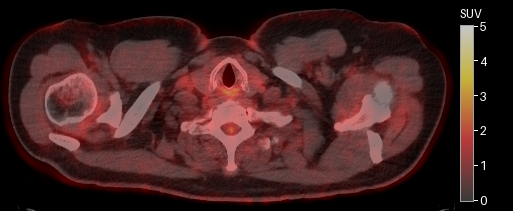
18F-FDG PET/CT, axial view; fused image.
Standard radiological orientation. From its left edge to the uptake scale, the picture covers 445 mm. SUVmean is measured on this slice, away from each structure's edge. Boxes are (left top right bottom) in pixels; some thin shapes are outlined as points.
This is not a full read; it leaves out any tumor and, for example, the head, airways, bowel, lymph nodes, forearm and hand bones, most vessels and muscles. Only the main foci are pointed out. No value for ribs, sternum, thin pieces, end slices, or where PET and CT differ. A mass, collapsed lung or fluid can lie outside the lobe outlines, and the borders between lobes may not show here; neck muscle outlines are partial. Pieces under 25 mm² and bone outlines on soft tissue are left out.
The slice passes through the thoracic inlet.
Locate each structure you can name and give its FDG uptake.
| Structure | Location | Uptake |
|---|---|---|
| left thyroid lobe | (248 81 257 94) | - |
| right thyroid lobe | (197 81 208 94) | - |
| left deep back muscles | (237 141 268 169) | SUVmean 0.8 |
| right deep back muscles | (190 138 224 165) | SUVmean 0.8 |
| left clavicle | (274 68 301 87) | - |
| right clavicle | outline 154,84 157,85 156,91 138,122 126,134 112,137 112,130 | SUVmean 0.5 |
| left humerus | (369 80 394 107) | - |
| right humerus | (45 73 97 125) | SUVmean 0.7 |
| left scapula | outline 367,94 390,108 388,116 372,126 382,142 381,159 376,162 370,156 368,139 363,132 336,127 339,121 359,111 | SUVmean 0.8 |
| right scapula | (96 93 122 129) and (50 133 78 149) | SUVmean 0.8 |
| vertebrae (parts of three levels) | (219 101 234 107) and outline 233,108 244,109 247,122 254,131 235,146 234,168 229,169 228,151 220,139 211,133 191,134 189,131 195,124 210,122 216,111 and (260 140 269 147) | SUVmean 1.2 |
| right rib | (181 111 210 129) | - |
| left rib | (254 112 291 126) | - |